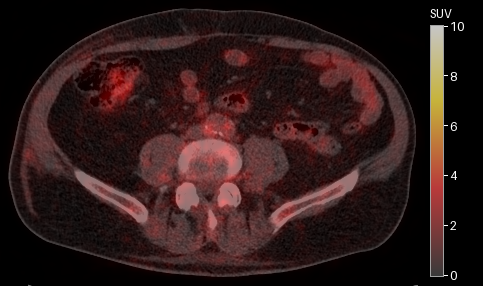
18F-FDG PET/CT, transverse slice; PET fused with CT.
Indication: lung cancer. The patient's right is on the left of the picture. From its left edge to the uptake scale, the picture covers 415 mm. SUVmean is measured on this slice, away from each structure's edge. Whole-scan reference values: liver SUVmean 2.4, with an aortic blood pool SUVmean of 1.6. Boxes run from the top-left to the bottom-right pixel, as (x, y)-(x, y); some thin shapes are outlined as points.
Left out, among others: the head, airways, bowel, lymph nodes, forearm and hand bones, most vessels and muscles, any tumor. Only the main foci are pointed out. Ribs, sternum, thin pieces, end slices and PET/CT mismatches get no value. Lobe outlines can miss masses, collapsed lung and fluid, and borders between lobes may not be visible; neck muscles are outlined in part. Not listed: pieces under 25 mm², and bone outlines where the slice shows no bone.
Level of the iliac crests.
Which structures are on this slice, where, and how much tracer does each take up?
Left common iliac artery: (219, 121)-(235, 138). Right common iliac artery (204, 115)-(223, 134): SUVmean 2.2, similar to the liver. Left deep back muscles, (219, 209)-(267, 254), SUVmean 1.0. Right deep back muscles, (150, 204)-(204, 252), SUVmean 0.8. The left psoas is at (244, 138)-(284, 184), SUVmean 1.0. The right psoas is at (138, 135)-(180, 184), SUVmean 1.2. Left ilium outline (355, 168) (358, 168) (357, 181) (349, 191) (302, 209) (275, 231) (270, 216) (281, 205) (323, 190): SUVmean 1.6. Right ilium outline (74, 168) (137, 199) (147, 210) (147, 220) (142, 224) (117, 204) (91, 192) (74, 175): SUVmean 1.4. The vertebrae (parts of two levels) are at (179, 139)-(241, 174) and (176, 182)-(194, 208) and (221, 182)-(240, 206) and (184, 190)-(197, 209) and (218, 190)-(234, 204) and (208, 210)-(215, 226).